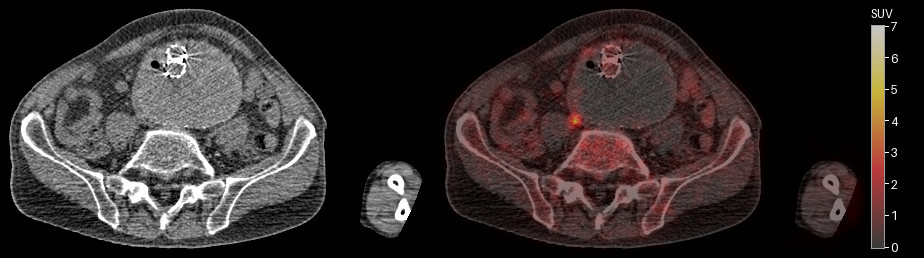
PET/CT with FDG, axial view; left: CT; right: fused PET/CT.
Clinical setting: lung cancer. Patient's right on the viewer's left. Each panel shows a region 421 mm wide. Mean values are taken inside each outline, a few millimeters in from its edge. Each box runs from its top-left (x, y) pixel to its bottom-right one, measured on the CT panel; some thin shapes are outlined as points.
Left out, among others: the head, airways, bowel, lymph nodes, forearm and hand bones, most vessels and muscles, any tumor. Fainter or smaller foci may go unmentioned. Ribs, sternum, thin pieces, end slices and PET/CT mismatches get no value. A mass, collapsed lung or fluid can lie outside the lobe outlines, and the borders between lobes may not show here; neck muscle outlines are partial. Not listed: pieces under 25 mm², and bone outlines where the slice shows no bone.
The slice passes through the pelvis.
Anatomy and uptake:
- Left deep back muscles: (170, 210) to (202, 238); SUVmean 0.4
- Right deep back muscles: (123, 205) to (156, 237); SUVmean 0.4
- Left gluteus medius: outline (310, 148) (316, 151) (315, 172) (301, 192) (244, 217) (234, 214) (248, 190) (292, 168); SUVmean 0.4
- Right gluteus medius: outline (28, 150) (78, 179) (92, 196) (93, 206) (82, 206) (37, 178) (26, 163); SUVmean 0.4
- Left iliopsoas: (213, 119) to (245, 152) and outline (287, 138) (282, 157) (272, 166) (249, 175) (234, 173) (237, 168) (281, 150); SUVmean 0.4
- Right psoas: (105, 113) to (135, 147); SUVmean 0.4
- Right iliacus: (62, 151) to (85, 164)
- Left ilium: outline (300, 116) (313, 127) (313, 137) (304, 152) (290, 166) (246, 186) (230, 210) (227, 226) (210, 234) (206, 229) (206, 219) (222, 200) (226, 179) (250, 178) (275, 165) (287, 150); SUVmean 0.8
- Right ilium: outline (34, 110) (41, 114) (48, 141) (57, 153) (80, 168) (101, 173) (105, 194) (118, 211) (116, 229) (100, 220) (96, 199) (82, 178) (26, 143) (22, 135) (22, 119); SUVmean 0.8
- Sacrum: outline (210, 179) (222, 179) (224, 187) (219, 190) (221, 192) (204, 200) (188, 201) (170, 216) (164, 227) (160, 227) (159, 215) (179, 201) (185, 185) (198, 185) and outline (111, 174) (119, 174) (128, 181) (145, 185) (147, 195) (158, 210) (142, 198) (134, 200) (127, 190) (124, 194) (117, 194) (106, 186) (106, 176); SUVmean 0.7
- Vertebra: (122, 130) to (213, 175); SUVmean 1.3